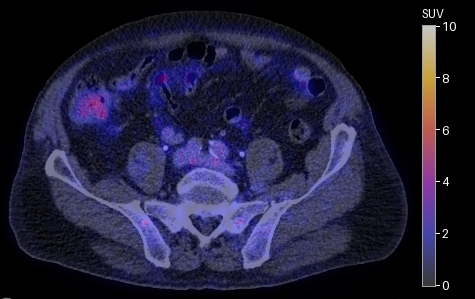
FDG PET/CT, axial slice; fused image.
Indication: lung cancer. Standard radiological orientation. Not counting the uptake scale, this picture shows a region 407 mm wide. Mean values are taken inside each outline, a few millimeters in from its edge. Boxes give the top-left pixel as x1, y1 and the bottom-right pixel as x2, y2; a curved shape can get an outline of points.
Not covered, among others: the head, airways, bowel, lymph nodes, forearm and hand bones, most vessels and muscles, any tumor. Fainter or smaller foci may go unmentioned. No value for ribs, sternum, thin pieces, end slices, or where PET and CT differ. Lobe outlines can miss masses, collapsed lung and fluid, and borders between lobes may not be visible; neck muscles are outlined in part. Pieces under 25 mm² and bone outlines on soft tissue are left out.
Pelvis.
The left common iliac artery is at x1=209 y1=141 x2=230 y2=158, mean SUV 2.5. Right common iliac artery at x1=186 y1=137 x2=201 y2=152. Left iliac vein, x1=191 y1=153 x2=235 y2=175, mean SUV 2.4. Right common iliac vein, x1=172 y1=148 x2=190 y2=167, mean SUV 2.2. Left paraspinal muscles, x1=208 y1=239 x2=238 y2=269, mean SUV 0.7. Right paraspinal muscles x1=172 y1=234 x2=198 y2=267: mean SUV 0.7. Left gluteus maximus, x1=272 y1=227 x2=348 y2=269, mean SUV 0.6. Right gluteus maximus, x1=89 y1=242 x2=145 y2=272, mean SUV 0.6. The left gluteus medius is at outline 354,151 358,151 362,170 358,200 298,237 277,240 277,231 289,211 330,184 342,172, mean SUV 0.8. Right gluteus medius, outline 54,179 86,201 122,217 138,231 139,243 126,246 69,220 52,198 49,182, mean SUV 0.7. Left psoas muscle, x1=245 y1=139 x2=281 y2=187, mean SUV 0.8. Left iliacus muscle outline 323,134 328,134 330,139 330,153 327,164 315,180 288,195 268,195 269,188 303,170 306,156: mean SUV 0.8. Right psoas muscle, x1=129 y1=144 x2=164 y2=189, mean SUV 1.1. Right iliacus muscle x1=80 y1=173 x2=138 y2=200: mean SUV 0.7. Left iliac bone, outline 342,122 355,131 347,161 279,216 271,234 267,260 258,266 243,266 242,248 271,207 271,202 278,204 301,196 322,175 331,153 331,130, mean SUV 1.5. Right iliac bone, outline 55,148 64,151 74,175 89,190 119,204 139,202 139,207 170,248 167,267 156,266 146,258 142,236 124,213 85,195 58,176 48,175 46,161, mean SUV 1.4. Sacrum, x1=145 y1=197 x2=267 y2=246, mean SUV 1.5. Vertebra, x1=177 y1=168 x2=236 y2=196, mean SUV 1.8.
There is increased uptake outside the named organs at x1=90 y1=100 x2=104 y2=115 (SUV up to 4.6 here).